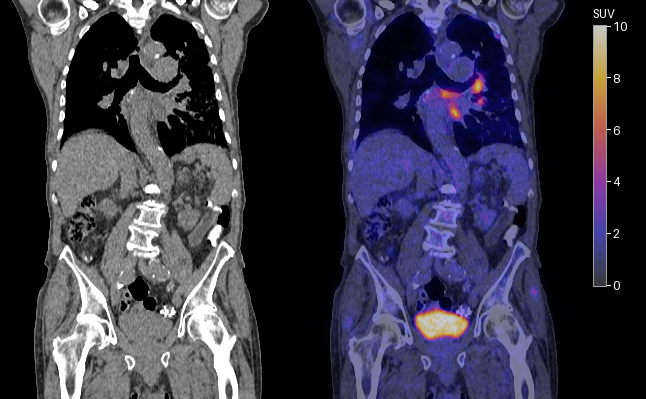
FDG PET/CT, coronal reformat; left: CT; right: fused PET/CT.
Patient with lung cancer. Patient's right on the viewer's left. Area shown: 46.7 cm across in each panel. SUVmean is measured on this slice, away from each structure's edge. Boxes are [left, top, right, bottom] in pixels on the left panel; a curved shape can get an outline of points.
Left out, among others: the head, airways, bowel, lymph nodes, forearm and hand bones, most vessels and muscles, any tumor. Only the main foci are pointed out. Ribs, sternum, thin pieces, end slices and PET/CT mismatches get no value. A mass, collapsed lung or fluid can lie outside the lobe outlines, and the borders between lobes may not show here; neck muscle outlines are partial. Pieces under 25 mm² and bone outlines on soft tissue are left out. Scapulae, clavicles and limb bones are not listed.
The plane lies in the middle of the trunk.
Structures:
Left adrenal gland: [177, 169, 183, 183]
Left kidney: [177, 208, 199, 229] and [196, 199, 198, 203]; SUVmean 2.0
Right kidney: [98, 199, 115, 214]
Liver: [55, 131, 127, 216]; SUVmean 1.6
Left lower lobe: [158, 97, 225, 154]; SUVmean 1.1
Right lower lobe: [62, 105, 135, 149]; SUVmean 0.6
Right middle lobe: [83, 101, 96, 106] and [66, 107, 70, 110]
Left upper lobe: [151, 15, 216, 100]; SUVmean 0.8
Right upper lobe: [66, 13, 136, 106]; SUVmean 0.5
Spleen: [184, 144, 232, 203]; SUVmean 1.6
Stomach: [179, 154, 195, 162]
Aorta: [130, 105, 171, 186] and [144, 43, 164, 57]; SUVmean 1.7
Left iliac or femoral artery: [149, 259, 169, 278] and [175, 288, 181, 293]; SUVmean 1.7
Right iliac or femoral artery: [116, 270, 126, 287]
Left iliac or femoral vein: [139, 259, 152, 278] and [172, 294, 181, 306]; SUVmean 1.1
Right iliac or femoral vein: [120, 255, 135, 269] and [111, 285, 119, 304]; SUVmean 1.4
Inferior vena cava: [120, 154, 136, 190]; SUVmean 1.5
Pulmonary artery: [154, 64, 171, 78]; SUVmean 1.2
Left gluteus medius: [227, 260, 244, 319]; SUVmean 1.2
Right gluteus medius: [43, 262, 67, 338]; SUVmean 0.9
Left gluteus minimus: [216, 266, 232, 321]; SUVmean 0.7
Right gluteus minimus: outline 70,273 75,275 80,292 77,314 66,329 57,332 60,324 64,321 71,302; SUVmean 0.8
Left iliopsoas: [161, 232, 215, 293]; SUVmean 1.0
Right iliopsoas: outline 126,208 130,208 131,214 124,242 124,256 118,271 108,283 104,293 79,269 76,260 86,266 91,266 99,273 103,272 101,262 105,245 116,221; SUVmean 1.1
Left hip bone: outline 221,242 229,245 234,252 232,256 221,264 216,273 215,284 211,292 211,301 215,305 215,310 212,314 200,312 188,321 186,319 183,324 183,334 178,336 184,302 210,267 216,256 217,247 and [161, 352, 169, 366]; SUVmean 1.3
Right hip bone: outline 64,245 67,245 78,269 101,292 115,335 115,344 110,342 103,344 106,335 107,337 109,334 105,327 102,329 91,321 79,321 78,313 82,304 81,290 72,268 63,258 59,258 and [125, 356, 134, 368]; SUVmean 1.2
Vertebrae (parts of 7 levels): [109, 0, 164, 18] and [130, 21, 143, 27] and [146, 184, 155, 188] and [146, 187, 158, 192] and [145, 200, 163, 205] and [134, 206, 163, 226] and [127, 225, 157, 250] and [134, 251, 157, 256]; SUVmean 2.0
Right ribs: [123, 13, 126, 20] and [79, 26, 89, 36] and [68, 49, 73, 59] and [64, 66, 67, 74] and [60, 81, 64, 87] and [60, 96, 63, 106] and [60, 112, 63, 121] and [58, 129, 61, 139] and [52, 159, 55, 169] and [52, 195, 56, 201]
Left ribs: [162, 2, 179, 12] and [192, 22, 202, 33] and [205, 36, 210, 46] and [211, 56, 215, 65] and [214, 73, 218, 81] and [216, 90, 220, 100] and [219, 111, 223, 121] and [225, 133, 230, 143] and [233, 159, 235, 168] and [232, 189, 237, 194]
Increased uptake in the chest, left of the midline, next to the left upper lobe and the left lower lobe covers [172, 69, 190, 106] (peak SUV 9.2 in this picture). An area of increased uptake lies in the chest, left of the midline, covering [127, 88, 166, 121]; peak SUV 8.6 in this picture. Focal uptake in the chest, left of the midline, next to the left upper lobe and a left rib, at [199, 34, 204, 38]: peak SUV 3.4 in this picture. Focal uptake in the chest, left of the midline, at [169, 103, 171, 108]: peak SUV 2.6 in this picture.
Further areas of uptake in the abdomen or pelvis: [119, 307, 172, 340]; peak above SUV 10, the top of the scale.